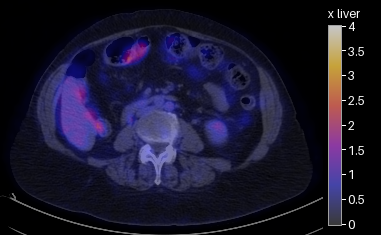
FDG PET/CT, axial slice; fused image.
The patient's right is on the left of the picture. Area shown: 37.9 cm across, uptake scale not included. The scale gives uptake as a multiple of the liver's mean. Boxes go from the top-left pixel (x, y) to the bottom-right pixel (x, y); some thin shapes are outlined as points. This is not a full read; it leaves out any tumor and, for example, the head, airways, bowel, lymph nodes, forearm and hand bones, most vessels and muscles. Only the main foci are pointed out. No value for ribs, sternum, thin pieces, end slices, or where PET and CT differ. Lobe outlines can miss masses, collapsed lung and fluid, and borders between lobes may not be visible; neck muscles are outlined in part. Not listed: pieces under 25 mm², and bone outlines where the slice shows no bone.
Abdomen.
[{"structure": "left kidney", "location": "(204, 119) to (228, 144)"}, {"structure": "liver", "location": "(61, 80) to (96, 149)", "uptake": "mean uptake on this slice 1.0 times the whole liver's mean"}, {"structure": "left common iliac artery", "location": "(164, 102) to (173, 110)"}, {"structure": "right common iliac artery", "location": "(153, 96) to (163, 107)"}, {"structure": "left deep back muscles", "location": "(163, 159) to (211, 190)", "uptake": "mean uptake 0.3 times the liver's"}, {"structure": "right deep back muscles", "location": "(108, 161) to (152, 188)", "uptake": "mean uptake 0.4 times the liver's"}, {"structure": "left psoas", "location": "(181, 123) to (201, 151)", "uptake": "mean uptake 0.3 times the liver's"}, {"structure": "right psoas", "location": "(114, 124) to (135, 150)", "uptake": "mean uptake 0.4 times the liver's"}, {"structure": "vertebrae (parts of two levels)", "location": "outline (162, 112) (173, 114) (177, 122) (172, 143) (175, 149) (173, 161) (170, 161) (171, 154) (166, 149) (169, 145) (167, 141) (147, 138) (166, 134) (167, 122) (160, 113) and (139, 145) to (149, 161) and outline (147, 151) (156, 158) (165, 151) (170, 154) (170, 160) (161, 164) (160, 181) (157, 184) (155, 182) (156, 169) (154, 164) (150, 160) (143, 162) (144, 154)"}]